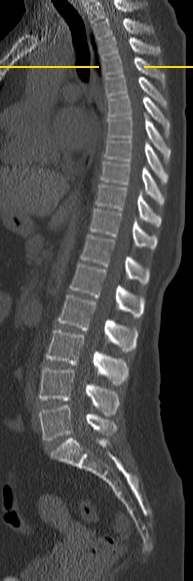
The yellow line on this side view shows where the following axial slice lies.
The line runs through the body of T4.
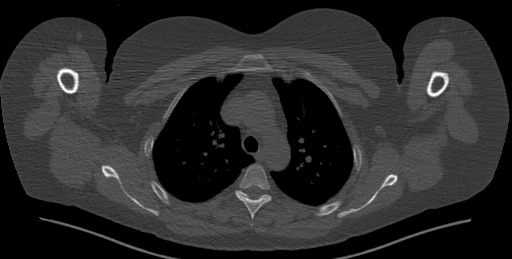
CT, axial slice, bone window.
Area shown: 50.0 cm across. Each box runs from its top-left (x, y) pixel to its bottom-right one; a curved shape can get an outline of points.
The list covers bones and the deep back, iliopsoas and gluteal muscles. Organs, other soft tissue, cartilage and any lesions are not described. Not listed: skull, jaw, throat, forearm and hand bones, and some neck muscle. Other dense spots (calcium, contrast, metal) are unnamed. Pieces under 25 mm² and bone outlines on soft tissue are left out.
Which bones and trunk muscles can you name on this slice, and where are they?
Labeled structures:
T4: (240, 165) to (268, 189) and outline (237, 194) (252, 200) (259, 199) (261, 196) (270, 196) (270, 201) (261, 204) (252, 218) (248, 208) (238, 198)
Left rib 2: (306, 73) to (340, 115)
Left rib 3: (354, 145) to (360, 170)
Left rib 4: (315, 202) to (340, 215)
Right rib 2: (163, 88) to (185, 118)
Right rib 3: (144, 139) to (153, 155)
Right rib 4: (151, 182) to (168, 204)
Sternum: (234, 54) to (269, 71)
Left humerus: (426, 71) to (449, 97)
Right humerus: (56, 67) to (79, 93)
Left scapula: outline (389, 174) (396, 175) (396, 181) (392, 185) (382, 188) (371, 202) (356, 211) (343, 216) (338, 215) (341, 211) (363, 205)
Right scapula: outline (103, 165) (109, 165) (116, 171) (124, 189) (132, 197) (145, 207) (154, 209) (158, 213) (155, 214) (135, 203) (126, 195) (115, 178) (106, 177) (103, 174)
Left paraspinal muscles: (258, 205) to (291, 227)
Right paraspinal muscles: (214, 202) to (248, 224)